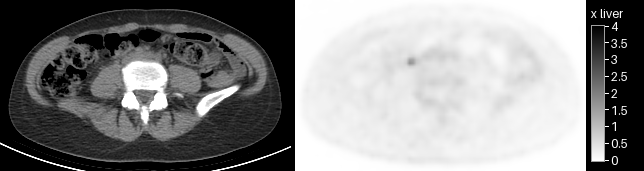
[18F]FDG PET/CT, transverse slice; CT on the left, PET in inverted gray scale on the right.
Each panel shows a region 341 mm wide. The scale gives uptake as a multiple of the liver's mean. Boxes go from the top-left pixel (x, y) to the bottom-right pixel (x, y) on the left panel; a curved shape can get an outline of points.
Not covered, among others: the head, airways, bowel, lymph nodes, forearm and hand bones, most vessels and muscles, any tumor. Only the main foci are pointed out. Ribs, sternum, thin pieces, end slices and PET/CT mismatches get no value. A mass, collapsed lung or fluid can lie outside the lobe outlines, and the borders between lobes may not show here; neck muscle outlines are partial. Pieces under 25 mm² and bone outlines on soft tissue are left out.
Lower abdomen, at the iliac crests.
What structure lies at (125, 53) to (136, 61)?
Right common iliac vein.
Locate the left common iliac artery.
At (155, 53) to (162, 60).
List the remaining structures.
Vertebrae (parts of two levels): (122, 61) to (166, 107) and outline (132, 99) (135, 99) (141, 108) (144, 106) (148, 108) (156, 99) (161, 107) (150, 110) (147, 113) (145, 122) (138, 108) (130, 108) (128, 106)
Right deep back muscles: (92, 107) to (139, 139); mean uptake 0.3 times the liver's
Left common iliac vein: (137, 52) to (154, 59)
Left psoas: (170, 66) to (198, 92); mean uptake 0.3 times the liver's
Right psoas: (91, 64) to (121, 96); mean uptake 0.3 times the liver's
Left deep back muscles: (151, 110) to (196, 138); mean uptake 0.3 times the liver's
Left ilium: outline (233, 86) (237, 86) (234, 92) (214, 104) (205, 113) (199, 113) (197, 107) (204, 97); mean uptake 0.5 times the liver's
Right common iliac artery: (136, 47) to (144, 54)